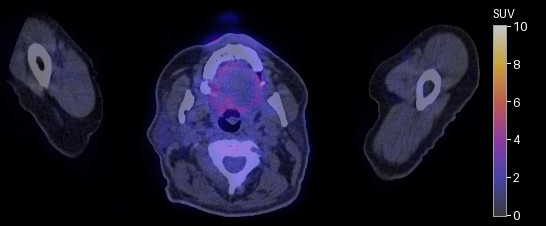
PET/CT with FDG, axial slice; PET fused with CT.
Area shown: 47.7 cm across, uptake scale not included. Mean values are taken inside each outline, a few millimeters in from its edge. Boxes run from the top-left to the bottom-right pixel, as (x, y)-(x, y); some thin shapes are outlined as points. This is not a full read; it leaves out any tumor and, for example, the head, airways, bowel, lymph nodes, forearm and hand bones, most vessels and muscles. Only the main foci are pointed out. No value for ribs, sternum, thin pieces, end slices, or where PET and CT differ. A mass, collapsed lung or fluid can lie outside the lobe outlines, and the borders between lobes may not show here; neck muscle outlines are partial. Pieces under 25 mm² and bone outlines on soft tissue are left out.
Level of the upper cervical spine.
Left humerus, (416, 68)-(440, 110), SUVmean about 0.7. Right humerus (28, 43)-(51, 87): SUVmean about 0.3. Cervical vertebra (209, 139)-(257, 192): SUVmean about 2.6.
Focal uptake at the level of the upper neck, over 4 cm in front of the spine, near the midline, at (208, 61)-(264, 116): peak SUV 3.5 in this picture. There is a focus of increased uptake at the level of the upper neck, over 4 cm in front of the spine (peak SUV 2.9 in this picture), at (208, 37)-(219, 43).